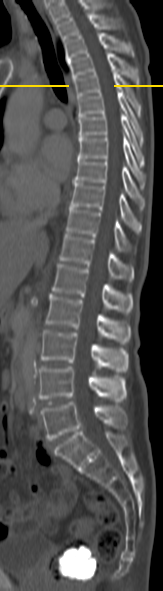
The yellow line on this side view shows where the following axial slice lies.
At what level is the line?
Level: T5.
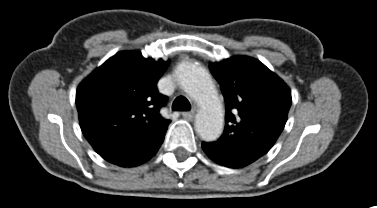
CT, axial slice, soft-tissue window.
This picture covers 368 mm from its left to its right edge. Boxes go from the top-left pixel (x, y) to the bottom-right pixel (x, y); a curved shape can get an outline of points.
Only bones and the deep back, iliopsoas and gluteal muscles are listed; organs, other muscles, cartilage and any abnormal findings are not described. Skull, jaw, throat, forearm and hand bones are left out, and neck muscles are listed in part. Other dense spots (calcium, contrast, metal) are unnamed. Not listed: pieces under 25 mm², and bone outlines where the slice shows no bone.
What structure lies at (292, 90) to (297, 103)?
Left rib 3.
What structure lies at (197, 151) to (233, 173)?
Left rib 6.
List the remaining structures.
Right rib 2: (98, 50) to (116, 66)
Left paraspinal muscles: (186, 168) to (214, 184)
Right rib 1: (141, 45) to (148, 57)
Left rib 4: (284, 118) to (293, 132)
Right scapula: (48, 114) to (89, 176)
Left rib 5: (267, 144) to (279, 161)
Sternum: (161, 35) to (218, 56)
Left scapula: outline (311, 125) (318, 125) (319, 129) (305, 135) (296, 153) (279, 165) (266, 183) (261, 184) (276, 165) (294, 152) (303, 131)
Right paraspinal muscles: (146, 167) to (176, 186)
Right rib 5: (89, 151) to (105, 167)
Left rib 2: (258, 56) to (273, 70)
T5: (166, 121) to (196, 150) and (163, 155) to (196, 175)
Right rib 4: (73, 124) to (82, 140)
Right rib 3: (70, 90) to (74, 106)